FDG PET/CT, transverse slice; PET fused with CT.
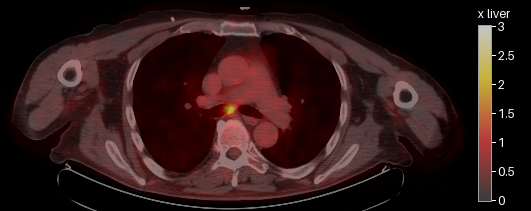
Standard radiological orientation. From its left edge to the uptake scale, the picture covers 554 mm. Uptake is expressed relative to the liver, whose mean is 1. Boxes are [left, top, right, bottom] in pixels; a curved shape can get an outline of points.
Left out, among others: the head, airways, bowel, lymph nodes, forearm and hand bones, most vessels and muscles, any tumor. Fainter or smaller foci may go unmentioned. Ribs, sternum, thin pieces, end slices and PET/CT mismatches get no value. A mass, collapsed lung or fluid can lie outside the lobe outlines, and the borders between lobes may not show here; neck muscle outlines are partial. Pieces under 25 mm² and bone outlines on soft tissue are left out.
The slice passes through the chest.
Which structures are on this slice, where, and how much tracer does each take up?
Left lower lobe [262, 130, 320, 168]: mean uptake 0.3 times the liver's. Right lower lobe [147, 120, 215, 171]: mean uptake 0.3 times the liver's. Left upper lobe [262, 34, 339, 148]: mean uptake 0.2 times the liver's. The right upper lobe is at [133, 33, 223, 144], mean uptake 0.3 times the liver's. Aorta, [217, 56, 245, 84] and [253, 122, 277, 147], mean uptake 0.7 times the liver's. The pulmonary artery is at [229, 65, 287, 125], mean uptake 0.7 times the liver's. The left deep back muscles are at [239, 168, 269, 184], mean uptake 0.3 times the liver's. Right deep back muscles [198, 168, 230, 187]: mean uptake 0.4 times the liver's. Left humerus, [394, 81, 417, 107], mean uptake 0.2 times the liver's. Right humerus [58, 60, 81, 85]: mean uptake 0.2 times the liver's. Left scapula at outline 355,143 358,145 357,150 345,165 315,182 316,177 338,162. Right scapula at outline 107,140 115,144 131,170 144,180 143,184 114,161 107,150. Sternum at [218, 22, 258, 35]. Vertebrae (parts of two levels), [210, 122, 264, 172] and [232, 170, 237, 185], mean uptake 0.6 times the liver's. Right ribs at [127, 60, 138, 89] and [127, 107, 134, 127] and [132, 134, 143, 150] and [144, 159, 166, 179]. Left ribs: [288, 29, 306, 40] and [334, 63, 345, 88] and [340, 101, 346, 124] and [326, 131, 339, 154] and [249, 143, 264, 160] and [280, 164, 313, 178].
A focus of increased uptake lies in the chest, near the midline, at [224, 104, 235, 114]; peak uptake 2.5 times the liver's mean.